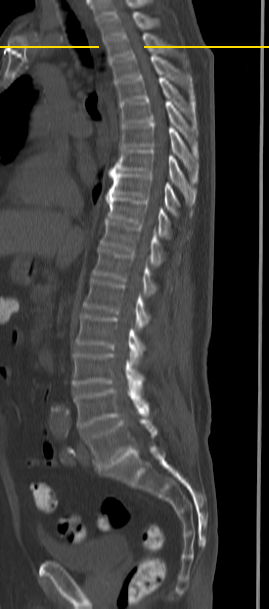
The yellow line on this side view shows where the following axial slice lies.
Level: T3.
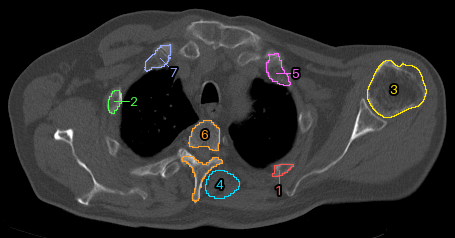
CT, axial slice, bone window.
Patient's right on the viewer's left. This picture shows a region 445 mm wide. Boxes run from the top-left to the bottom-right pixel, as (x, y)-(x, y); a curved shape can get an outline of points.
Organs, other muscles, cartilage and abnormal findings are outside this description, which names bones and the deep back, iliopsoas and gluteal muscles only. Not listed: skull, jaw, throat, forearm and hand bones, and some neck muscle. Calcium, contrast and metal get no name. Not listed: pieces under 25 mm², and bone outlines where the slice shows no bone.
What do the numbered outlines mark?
1: left 3rd rib
2: right 2nd rib
3: left humerus
4: left deep back muscles
5: left 1st rib
6: T3 vertebra
7: right 1st rib
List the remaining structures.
Part of T4: (162, 162)-(179, 176)
Left 2nd rib: (299, 113)-(311, 132)
Right 3rd rib: (106, 137)-(119, 156)
Right 4th rib: outline (179, 149) (177, 155) (163, 167) (160, 173) (139, 175) (132, 172) (137, 168) (148, 167) (174, 156)
Sternum: (185, 19)-(253, 47)
Left clavicle: (238, 46)-(261, 64)
Right clavicle: (178, 40)-(199, 57)
Left scapula: outline (363, 98) (384, 118) (385, 124) (353, 140) (337, 162) (323, 172) (308, 174) (300, 180) (293, 194) (288, 195) (286, 191) (292, 191) (302, 176) (322, 169) (342, 153)
Right scapula: outline (67, 128) (73, 130) (73, 147) (76, 155) (89, 168) (99, 183) (125, 193) (132, 188) (139, 187) (146, 192) (145, 198) (137, 193) (123, 195) (100, 192) (87, 204) (79, 202) (77, 199) (91, 188) (92, 179) (90, 174) (77, 163) (71, 147) (63, 141) (54, 139) (54, 133) (58, 129)
Right deep back muscles: (162, 170)-(191, 198)